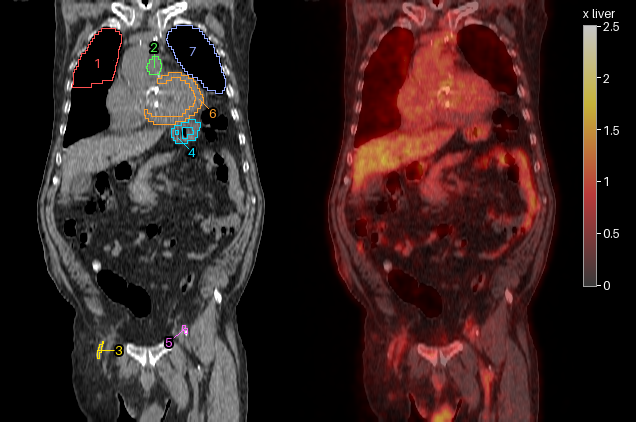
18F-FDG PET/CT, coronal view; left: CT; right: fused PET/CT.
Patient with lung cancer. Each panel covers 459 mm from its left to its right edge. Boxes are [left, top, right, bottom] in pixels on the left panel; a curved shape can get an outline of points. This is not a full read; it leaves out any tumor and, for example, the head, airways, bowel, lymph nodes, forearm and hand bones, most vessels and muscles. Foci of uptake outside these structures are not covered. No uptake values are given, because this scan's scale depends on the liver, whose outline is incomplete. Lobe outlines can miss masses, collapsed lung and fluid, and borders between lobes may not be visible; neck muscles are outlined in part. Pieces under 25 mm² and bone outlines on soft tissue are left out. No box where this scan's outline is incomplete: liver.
The plane lies in the middle of the trunk.
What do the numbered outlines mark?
1: right upper lobe
2: pulmonary artery
3: right femoral artery
4: stomach
5: left external iliac or femoral artery
6: myocardium
7: left upper lobe
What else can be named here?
Gallbladder: [70, 172, 91, 196]
Right middle lobe: [64, 81, 110, 143]
Pancreas: outline 157,153 173,153 173,158 170,159 170,162 164,162 159,168 157,165 156,168 149,169 146,180 153,202 135,202 134,199 131,199 128,184 135,180 138,169 148,163 151,156 156,156
Right atrium: [105, 78, 140, 130]
Left ventricle: [144, 78, 194, 115]
Aorta: [122, 44, 145, 93]
Left external iliac or femoral vein: [178, 331, 183, 343]
Right femoral vein: [105, 344, 110, 352]
Left iliopsoas: [190, 303, 215, 365]
Left pubic bone: [149, 341, 170, 365]
Left ilium: [215, 291, 220, 302]
Right pubic bone: [127, 344, 145, 365]
Left clavicle: [157, 3, 186, 30]
Right clavicle: [112, 3, 134, 24]
Right ribs: [102, 22, 113, 27] and [89, 31, 95, 40] and [70, 63, 75, 68] and [67, 81, 71, 90] and [65, 103, 69, 112] and [61, 125, 64, 133] and [56, 153, 60, 165]
Left ribs: [174, 19, 189, 24] and [199, 25, 204, 30] and [209, 38, 217, 43] and [217, 50, 223, 55] and [223, 66, 227, 74] and [227, 88, 232, 96] and [232, 109, 238, 121] and [239, 134, 244, 143] and [244, 163, 247, 171]